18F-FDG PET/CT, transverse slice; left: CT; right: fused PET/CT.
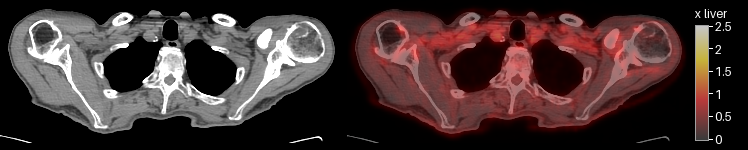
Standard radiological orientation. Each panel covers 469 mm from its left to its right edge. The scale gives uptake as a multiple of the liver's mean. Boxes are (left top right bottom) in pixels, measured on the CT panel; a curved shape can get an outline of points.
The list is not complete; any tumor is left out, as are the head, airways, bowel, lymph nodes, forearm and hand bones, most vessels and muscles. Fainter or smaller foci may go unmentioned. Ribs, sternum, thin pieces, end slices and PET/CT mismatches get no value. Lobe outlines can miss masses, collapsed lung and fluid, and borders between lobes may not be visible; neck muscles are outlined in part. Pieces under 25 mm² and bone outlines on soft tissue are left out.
The slice passes through the thoracic inlet.
On this slice:
- Upper lobe of the left lung: (186 42 233 94); about 0.1 x liver
- Upper lobe of the right lung: (105 40 160 89); about 0.1 x liver
- Left lobe of the thyroid: (178 22 185 29)
- Right lobe of the thyroid: (157 22 163 27)
- Left paraspinal muscles: (169 91 190 108); about 0.4 x liver
- Right paraspinal muscles: (140 89 163 107); about 0.5 x liver
- Left clavicle: (212 14 234 26); about 0.2 x liver
- Right clavicle: (112 13 132 26); about 0.3 x liver
- Left humerus: (281 22 324 62); about 0.2 x liver
- Right humerus: (28 20 61 59); about 0.3 x liver
- Left scapula: outline 277,40 280,40 281,47 294,61 294,65 282,63 278,76 271,79 257,92 242,109 240,117 230,118 254,93 261,82 267,56 and (257 29 271 48); about 0.5 x liver
- Right scapula: outline 67,44 71,59 72,80 87,104 99,116 104,127 95,126 90,110 73,89 63,69 57,64 44,60; about 0.4 x liver
- Vertebrae (parts of two levels): (158 51 183 75) and outline 161,72 167,74 163,77 163,82 167,86 171,86 176,81 175,75 179,75 181,83 189,94 186,96 179,89 174,88 167,96 163,114 163,91 158,87 147,86 156,81; about 0.6 x liver
- Right ribs: (111 43 128 49) and (95 63 103 77) and (143 70 156 82) and (104 89 117 97)
- Left ribs: (212 47 228 53) and (236 67 243 83) and outline 187,84 200,93 224,99 220,103 209,104 193,94